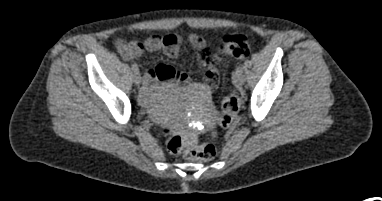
Axial CT, soft-tissue window.
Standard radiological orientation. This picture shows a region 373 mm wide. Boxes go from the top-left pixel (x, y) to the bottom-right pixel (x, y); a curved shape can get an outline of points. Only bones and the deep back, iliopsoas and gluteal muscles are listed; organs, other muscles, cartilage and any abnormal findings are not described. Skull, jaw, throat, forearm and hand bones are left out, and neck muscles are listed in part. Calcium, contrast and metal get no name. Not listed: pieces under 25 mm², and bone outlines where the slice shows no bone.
The slice passes through the pelvis.
[{"structure": "left ilium", "location": "(251, 47) to (283, 120)"}, {"structure": "right ilium", "location": "(87, 53) to (129, 123)"}, {"structure": "sacrum", "location": "(175, 161) to (223, 177) and (156, 163) to (167, 168)"}, {"structure": "left gluteus maximus", "location": "outline (325, 106) (329, 122) (320, 131) (273, 146) (255, 159) (236, 165) (236, 154) (258, 133) (291, 123)"}, {"structure": "right gluteus maximus", "location": "outline (56, 112) (77, 115) (132, 141) (154, 164) (154, 171) (144, 171) (117, 154) (64, 136) (54, 126)"}, {"structure": "left gluteus medius", "location": "(272, 52) to (327, 122)"}, {"structure": "right gluteus medius", "location": "outline (56, 60) (63, 61) (73, 86) (114, 125) (104, 125) (84, 114) (54, 111) (48, 87) (51, 66)"}, {"structure": "left gluteus minimus", "location": "(276, 50) to (301, 105)"}, {"structure": "right gluteus minimus", "location": "outline (71, 55) (80, 58) (87, 80) (103, 101) (104, 108) (91, 100) (74, 79) (68, 63)"}, {"structure": "left iliopsoas", "location": "outline (279, 32) (290, 37) (291, 42) (278, 46) (260, 77) (254, 83) (248, 83) (242, 76) (242, 64)"}, {"structure": "right iliopsoas", "location": "(79, 38) to (132, 89)"}]